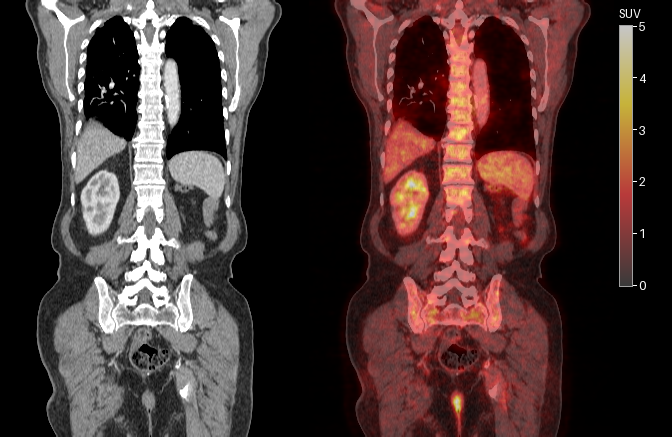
18F-FDG PET/CT, coronal slice; CT on the left, PET fused with CT on the right.
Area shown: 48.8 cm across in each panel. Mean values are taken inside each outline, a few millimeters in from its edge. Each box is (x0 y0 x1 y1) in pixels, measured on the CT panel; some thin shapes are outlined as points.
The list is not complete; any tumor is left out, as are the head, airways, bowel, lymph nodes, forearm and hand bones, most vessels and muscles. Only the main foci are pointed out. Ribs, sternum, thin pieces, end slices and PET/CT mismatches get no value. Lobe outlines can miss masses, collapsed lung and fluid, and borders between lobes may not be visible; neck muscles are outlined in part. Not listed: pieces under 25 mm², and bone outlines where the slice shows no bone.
The plane lies in the back part of the trunk.
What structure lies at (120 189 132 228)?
Right psoas, SUVmean 1.0.
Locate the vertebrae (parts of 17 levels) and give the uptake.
At (147 0 153 8) and (140 9 157 18) and (152 15 168 27) and (131 19 144 27) and (140 30 148 48) and (152 30 158 48) and (141 49 161 63) and (141 64 160 78) and (140 79 161 93) and (138 94 161 108) and (139 109 163 125) and (133 126 163 142) and (133 144 162 162) and (133 165 163 183) and (136 186 163 205) and (136 208 143 220) and (154 208 162 222) and (126 227 177 262) and (117 236 122 241) and (130 249 135 260) and (158 253 163 263) and (131 261 160 280) and (124 272 130 280) and (160 272 165 280) and (127 278 162 295); SUVmean 2.4.
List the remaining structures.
Right upper lobe: (86 17 138 74); SUVmean 0.4, well below the liver
Left deep back muscles: (163 253 184 277) and (155 0 170 14); SUVmean 0.8
Right ilium: (94 278 114 331); SUVmean 1.9
Spleen: (169 152 224 198); SUVmean 2.2, similar to the liver
Left scapula: outline 221,15 226,19 232,19 233,17 238,17 239,19 237,28 237,83 239,95 232,112 230,112 229,107 235,93 237,45 232,28 219,20; SUVmean 1.1
Right kidney: (81 171 118 233); SUVmean 2.7, above the liver
Left lower lobe: (166 77 226 158); SUVmean 0.5, well below the liver
Liver: (74 124 125 183); SUVmean 2.0
Left ischium: (180 384 188 397)
Left psoas: (164 191 179 232); SUVmean 1.0
Left clavicle: (219 0 224 1)
Left upper lobe: (166 17 220 83); SUVmean 0.5, well below the liver
Left gluteus medius: (191 279 212 322); SUVmean 0.8
Aorta: (164 60 179 127); SUVmean 1.6, below the liver
Left hip bone: (176 362 179 367)
Sacrum: (112 293 177 329); SUVmean 1.9
Right gluteus medius: (84 283 97 314); SUVmean 0.6
Right scapula: outline 42,0 56,0 56,7 68,19 77,19 83,15 83,20 69,26 65,39 67,56 66,80 73,98 69,98 65,82 64,26 57,18 56,11 53,8 47,8 42,5; SUVmean 0.9
Right ribs: (123 17 130 23) and (89 21 100 33) and (134 32 138 38) and (82 39 88 48) and (137 43 140 53) and (80 53 85 63) and (78 68 83 78) and (78 83 83 93) and (78 99 82 112) and (76 120 80 134) and (72 152 74 168) and (72 193 73 203)
Right gluteus maximus: (54 302 118 436); SUVmean 0.7
Right deep back muscles: (105 253 126 286) and (128 0 146 14); SUVmean 1.1
Right lower lobe: (84 62 138 140); SUVmean 0.8, below the liver
Left ilium: (177 274 191 331); SUVmean 1.9
Left gluteus maximus: (197 309 237 436); SUVmean 0.7
Left ribs: (167 15 179 25) and (193 17 208 29) and (160 30 164 38) and (211 36 218 44) and (160 43 163 52) and (218 51 223 61) and (221 69 225 82) and (222 88 226 98) and (223 107 226 119) and (225 129 228 142) and (227 161 229 173) and (226 195 228 205)
On PET there is increased uptake at (98 180 107 187) and (98 206 105 217), in or next to the right kidney (highest among them: peak above SUV 5, the top of the scale).
There is also increased uptake at (145 398 149 410) (peak SUV 4.8 in this picture), outside the named organs.